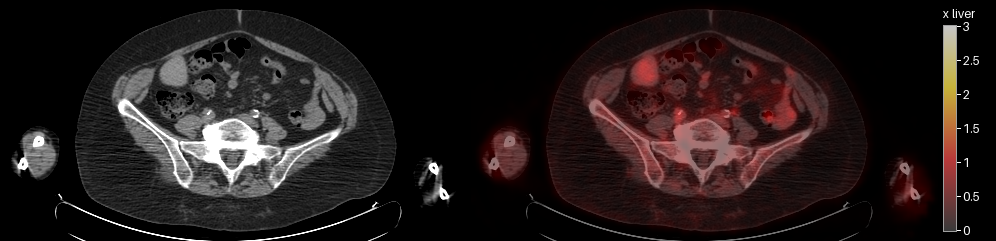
18F-FDG PET/CT, axial slice; CT on the left, PET fused with CT on the right.
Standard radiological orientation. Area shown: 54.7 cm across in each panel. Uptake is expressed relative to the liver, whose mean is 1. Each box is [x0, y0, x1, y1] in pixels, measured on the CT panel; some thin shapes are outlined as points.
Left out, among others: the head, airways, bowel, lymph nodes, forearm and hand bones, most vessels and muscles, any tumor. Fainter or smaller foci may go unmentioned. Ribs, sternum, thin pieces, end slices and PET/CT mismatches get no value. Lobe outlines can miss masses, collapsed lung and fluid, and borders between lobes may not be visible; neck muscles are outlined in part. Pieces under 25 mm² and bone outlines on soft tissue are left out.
Pelvic level.
| Structure | Location | Uptake |
|---|---|---|
| liver | [159, 56, 186, 86] | here 0.9 times the whole liver's mean |
| left iliac artery | [250, 110, 259, 117] | - |
| right iliac artery | [203, 108, 210, 114] | - |
| left iliac vein | [239, 114, 257, 126] | - |
| right iliac vein | [201, 115, 211, 123] | - |
| left paraspinal muscles | [235, 169, 268, 196] | about 0.3 x liver |
| right paraspinal muscles | [193, 168, 224, 195] | about 0.3 x liver |
| right gluteus maximus | [156, 169, 170, 182] | - |
| left gluteus medius | [290, 145, 331, 173] | - |
| right gluteus medius | outline 124,118 137,123 160,142 170,158 170,167 161,164 135,140 126,129 | about 0.4 x liver |
| left psoas muscle | [262, 117, 284, 141] | about 0.3 x liver |
| right psoas muscle | [176, 116, 200, 135] | about 0.4 x liver |
| right iliacus muscle | [160, 127, 174, 136] | - |
| left iliac bone | outline 335,130 338,133 334,138 300,155 290,165 280,183 276,187 273,185 270,179 272,169 288,149 | about 0.5 x liver |
| right iliac bone | outline 122,99 126,99 154,126 177,141 178,149 192,172 187,187 181,185 174,174 173,161 162,141 144,125 120,112 118,103 | about 0.5 x liver |
| sacrum | outline 207,136 233,141 256,140 259,145 279,148 280,153 269,159 249,160 230,184 216,162 200,159 181,148 180,142 201,142 | about 0.5 x liver |
| vertebra | [206, 119, 256, 139] and [247, 161, 255, 164] | about 0.5 x liver |